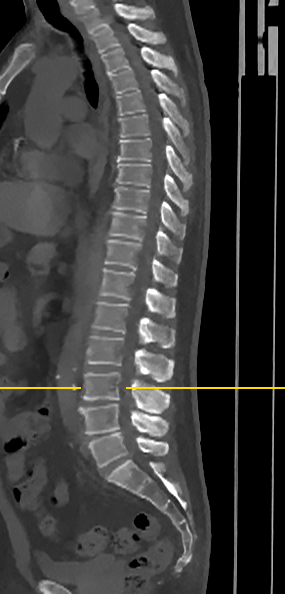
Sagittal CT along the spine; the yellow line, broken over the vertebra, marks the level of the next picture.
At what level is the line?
The line runs through the body of L3.
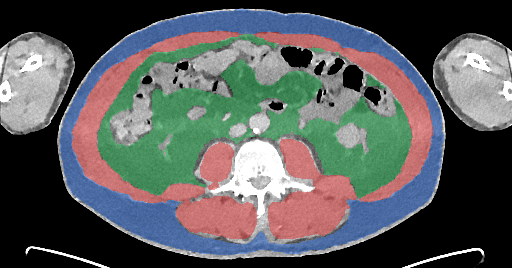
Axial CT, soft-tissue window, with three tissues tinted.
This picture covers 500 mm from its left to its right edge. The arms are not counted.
Body composition at L3:
Red: skeletal muscle, 180 cm²
Green: visceral fat, 190 cm²
Blue: subcutaneous fat, 168 cm²